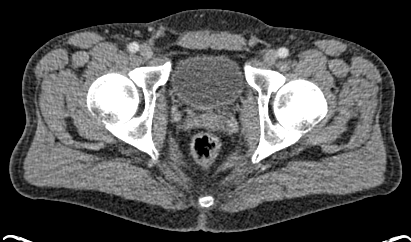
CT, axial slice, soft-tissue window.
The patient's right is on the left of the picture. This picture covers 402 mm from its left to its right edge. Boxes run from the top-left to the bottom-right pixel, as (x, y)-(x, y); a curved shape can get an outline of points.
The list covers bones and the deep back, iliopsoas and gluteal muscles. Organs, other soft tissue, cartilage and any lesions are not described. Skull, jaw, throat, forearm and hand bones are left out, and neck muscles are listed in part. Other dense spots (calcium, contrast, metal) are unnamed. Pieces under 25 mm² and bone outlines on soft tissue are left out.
The slice passes through the pelvis.
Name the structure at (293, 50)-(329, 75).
Left iliopsoas.
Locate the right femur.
At (87, 73)-(138, 124).
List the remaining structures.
Right gluteus maximus: (30, 143)-(180, 208)
Right gluteus medius: (39, 90)-(78, 145)
Left gluteus medius: (331, 113)-(367, 152)
Left gluteus minimus: outline (345, 93) (349, 95) (346, 117) (335, 131) (322, 139) (322, 133) (333, 120)
Right hip bone around the acetabulum: outline (168, 61) (169, 75) (156, 90) (150, 123) (150, 137) (156, 150) (153, 157) (117, 137) (108, 129) (108, 124) (129, 118) (133, 113) (133, 116) (138, 115) (144, 108) (144, 90) (133, 80) (130, 82) (131, 70) (163, 66)
Right iliopsoas: (90, 43)-(127, 66)
Coccyx or lowest sacrum: (199, 197)-(212, 206)
Right gluteus minimus: outline (71, 104) (88, 124) (106, 137) (94, 140) (82, 134) (71, 120) (68, 111)
Left gluteus maximus: (227, 143)-(383, 209)
Left femur: (274, 79)-(327, 133)
Left hip bone around the acetabulum: outline (245, 64) (284, 76) (283, 88) (277, 88) (269, 95) (267, 112) (274, 123) (280, 121) (300, 132) (295, 142) (276, 149) (258, 162) (251, 158) (261, 139) (259, 104) (256, 90) (245, 77)